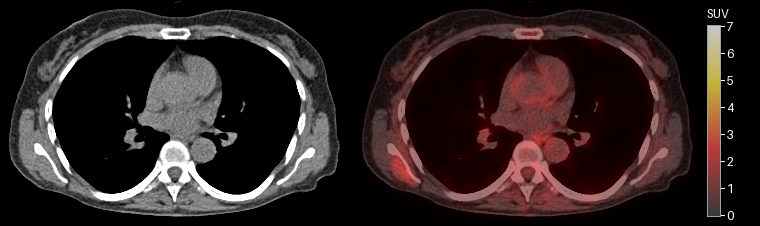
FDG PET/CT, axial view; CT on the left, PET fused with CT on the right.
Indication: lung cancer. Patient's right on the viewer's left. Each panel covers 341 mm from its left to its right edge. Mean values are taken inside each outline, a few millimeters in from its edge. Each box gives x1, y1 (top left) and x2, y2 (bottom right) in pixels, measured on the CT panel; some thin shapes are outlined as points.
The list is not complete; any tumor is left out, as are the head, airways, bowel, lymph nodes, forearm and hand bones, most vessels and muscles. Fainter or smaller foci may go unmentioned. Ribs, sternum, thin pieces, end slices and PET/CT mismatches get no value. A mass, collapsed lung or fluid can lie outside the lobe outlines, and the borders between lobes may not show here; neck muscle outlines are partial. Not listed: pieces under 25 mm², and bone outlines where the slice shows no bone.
Thoracic level.
The lower lobe of the left lung is at x1=196 y1=132 x2=289 y2=193, mean SUV 0.5. Lower lobe of the right lung, x1=58 y1=125 x2=167 y2=193, mean SUV 0.4. Middle lobe of the right lung, x1=53 y1=42 x2=151 y2=134, mean SUV 0.3. Upper lobe of the left lung, x1=179 y1=37 x2=298 y2=139, mean SUV 0.3. The upper lobe of the right lung is at x1=118 y1=37 x2=175 y2=74. Left atrium, x1=161 y1=106 x2=201 y2=131, mean SUV 1.1. Right atrium at x1=148 y1=69 x2=160 y2=91. The aorta is at x1=158 y1=72 x2=189 y2=104 and x1=192 y1=137 x2=215 y2=162, mean SUV 1.3. The right ventricular outflow tract where it becomes the main pulmonary artery is at x1=185 y1=55 x2=215 y2=94, mean SUV 1.1. Pulmonary artery: x1=230 y1=134 x2=235 y2=141. Left paraspinal muscles, x1=179 y1=188 x2=212 y2=207, mean SUV 1.4. Right paraspinal muscles x1=141 y1=188 x2=169 y2=205: mean SUV 1.1. Left scapula: x1=278 y1=148 x2=314 y2=183. The right scapula is at x1=34 y1=144 x2=66 y2=181. Sternum at x1=161 y1=28 x2=189 y2=38. Vertebrae (parts of two levels) at x1=162 y1=143 x2=187 y2=157 and x1=159 y1=163 x2=175 y2=181 and x1=179 y1=165 x2=189 y2=181 and x1=167 y1=185 x2=180 y2=199. The right ribs are at x1=59 y1=58 x2=75 y2=81 and x1=45 y1=100 x2=50 y2=121 and x1=48 y1=125 x2=55 y2=144 and x1=58 y1=149 x2=70 y2=173 and outline 157,162 160,164 160,170 143,190 120,199 102,199 96,194 117,194 133,188 150,174. Left ribs: x1=269 y1=49 x2=289 y2=65 and x1=296 y1=82 x2=304 y2=99 and x1=298 y1=114 x2=304 y2=134 and x1=285 y1=138 x2=295 y2=164 and outline 192,163 205,182 224,194 247,194 269,177 271,181 252,198 218,198 205,191 191,176 188,168.